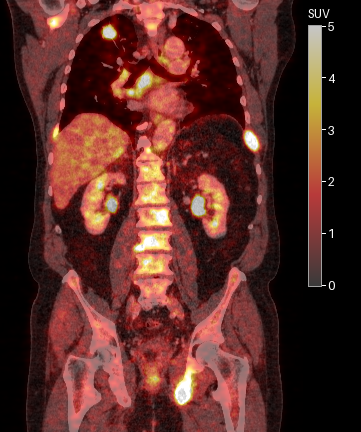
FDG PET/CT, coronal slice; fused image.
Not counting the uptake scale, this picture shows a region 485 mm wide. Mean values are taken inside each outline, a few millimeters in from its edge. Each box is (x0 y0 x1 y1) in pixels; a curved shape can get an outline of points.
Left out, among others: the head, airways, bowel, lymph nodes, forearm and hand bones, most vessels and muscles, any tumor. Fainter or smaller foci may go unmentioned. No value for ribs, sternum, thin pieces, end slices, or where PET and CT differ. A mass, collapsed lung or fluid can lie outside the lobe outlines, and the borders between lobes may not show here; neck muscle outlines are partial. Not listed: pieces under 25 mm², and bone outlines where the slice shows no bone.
The plane lies in the middle of the trunk.
Left adrenal gland: (172 159 179 173). The right adrenal gland is at (120 153 128 158). Left kidney (197 174 228 237): SUVmean about 2.4, similar to the liver. Right kidney (81 173 125 233): SUVmean about 2.7, above the liver. Liver (50 113 128 208): SUVmean about 2.2. Left lower lobe (181 103 244 127): SUVmean about 0.5, well below the liver. Right lower lobe, (59 82 141 143), SUVmean about 0.6, well below the liver. Right middle lobe at (67 78 112 85). The left upper lobe is at (173 13 240 105), SUVmean about 0.7, well below the liver. The right upper lobe is at (69 15 135 80), SUVmean about 0.5, well below the liver. Left atrium, (146 88 175 110), SUVmean about 2.0, similar to the liver. Aorta (152 119 174 150) and (165 37 183 57): SUVmean about 2.0, similar to the liver. Left iliac vein, (165 296 183 319), SUVmean about 1.6, below the liver. Right iliac vein at (125 294 134 314). The portal and splenic vein is at (202 153 206 157). The pulmonary artery is at (170 59 186 74) and (118 78 124 83), SUVmean about 1.8, below the liver. Left gluteus medius, (233 283 259 348), SUVmean about 0.9. The right gluteus medius is at (50 287 77 358), SUVmean about 1.2. The left gluteus minimus is at (223 301 241 351), SUVmean about 0.8. Right gluteus minimus (71 298 91 353): SUVmean about 1.0. The left iliopsoas is at outline 173,203 192,248 197,303 199,305 204,303 222,285 226,278 223,297 211,312 199,321 194,321 191,318 191,309 177,288 174,265 175,246 172,239 174,223 170,216, SUVmean about 0.9. Right iliopsoas outline 130,208 133,208 135,219 133,268 131,269 131,277 124,297 115,309 115,316 109,319 87,301 85,294 91,292 108,303 112,302 110,278 112,255 119,230: SUVmean about 1.0. The left ilium, acetabulum and ischium are at outline 232,268 237,268 243,272 245,280 241,280 229,296 219,328 223,340 218,344 205,344 198,350 197,355 203,364 203,368 197,372 190,373 189,398 181,404 175,398 175,388 176,384 182,381 185,375 187,356 194,329 197,324 213,312 213,309 218,306 224,297 229,282 230,269, SUVmean about 1.6 away from the focus. Right ilium, acetabulum and ischium outline 70,269 77,276 81,295 96,311 114,324 123,382 129,398 128,406 119,403 113,392 109,381 110,375 104,370 102,364 105,356 100,352 93,353 89,348 93,332 84,307 70,285 67,282 61,282: SUVmean about 1.4. Right clavicle at (88 0 97 3). Left femur (196 341 248 431): SUVmean about 1.0. The right femur is at (63 348 109 431), SUVmean about 1.2. Left humerus (232 0 257 10): SUVmean about 0.7. Right humerus, (38 0 64 15), SUVmean about 0.6. Right scapula (47 3 69 29) and (76 0 84 8): SUVmean about 1.7 away from the focus. Vertebrae (parts of 9 levels) (140 1 163 17) and (143 19 159 33) and (138 143 158 158) and (137 161 163 180) and (135 183 168 203) and (136 206 170 225) and (136 231 170 248) and (134 253 172 273) and (134 279 170 300): SUVmean about 2.8 outside the foci. The right ribs are at (112 0 130 10) and (87 19 98 25) and (75 34 82 42) and (69 50 73 58) and (65 66 70 73) and (61 84 65 92) and (60 99 64 109) and (54 123 58 136) and (48 153 51 163) and (48 186 51 194) and (55 225 60 232). Left ribs: outline 168,2 180,4 185,8 193,9 196,14 190,14 189,12 185,12 178,7 166,6 and (212 22 220 29) and (226 39 232 47) and (233 58 239 65) and (237 75 241 83) and (240 96 245 105) and (245 112 249 122) and (248 133 256 145) and (256 164 260 173) and (257 195 261 203) and (249 224 251 227).
On PET there is increased uptake at (191 196 204 215) and (212 219 216 225), in or next to the left kidney (brightest of these: peak over SUV 5, where the scale ends). Increased uptake in or close to the right kidney lies at (95 216 100 220), (97 181 101 188) and (106 198 115 211); brightest of these: peak over SUV 5, where the scale ends.
There is a focus of increased uptake in the left ischium (peak over SUV 5, where the scale ends), at (174 369 191 403). A focus of increased uptake lies at the edge of a left rib, at (244 131 257 149); peak over SUV 5, where the scale ends. Focal uptake in the spine, at (134 236 159 250): peak over SUV 5, where the scale ends. There is a focus of increased uptake in the right lung field, in or next to the right upper lobe (peak over SUV 5, where the scale ends), at (101 26 115 38). Focal uptake in the spine, at (151 209 167 223): peak over SUV 5, where the scale ends. A focus of increased uptake lies in the chest, near the midline, at (127 73 151 95); peak over SUV 5, where the scale ends.